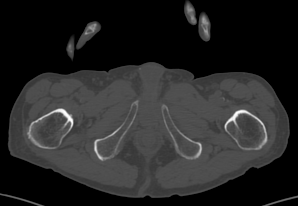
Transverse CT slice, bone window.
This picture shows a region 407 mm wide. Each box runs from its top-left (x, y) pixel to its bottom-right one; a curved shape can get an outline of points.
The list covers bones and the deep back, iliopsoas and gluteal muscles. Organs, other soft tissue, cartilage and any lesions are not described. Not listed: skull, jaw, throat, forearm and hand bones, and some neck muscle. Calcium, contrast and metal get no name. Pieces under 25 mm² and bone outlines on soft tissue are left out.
The slice passes through the pelvis.
| Structure | Location |
|---|---|
| left inferior pubic (ischiopubic) ramus and ischium | outline (162, 104) (167, 107) (177, 129) (192, 141) (201, 144) (199, 156) (191, 159) (176, 152) (163, 121) |
| right inferior pubic (ischiopubic) ramus and ischium | outline (137, 100) (134, 119) (118, 144) (118, 151) (110, 158) (100, 159) (94, 151) (94, 141) (114, 132) (125, 121) (130, 106) |
| left femur | (224, 109) to (268, 150) |
| right femur | (27, 108) to (73, 148) |
| left gluteus maximus | (159, 152) to (252, 187) |
| right gluteus maximus | (41, 149) to (135, 185) |
| left iliopsoas | (226, 109) to (231, 112) |
| right iliopsoas | (64, 100) to (76, 112) |